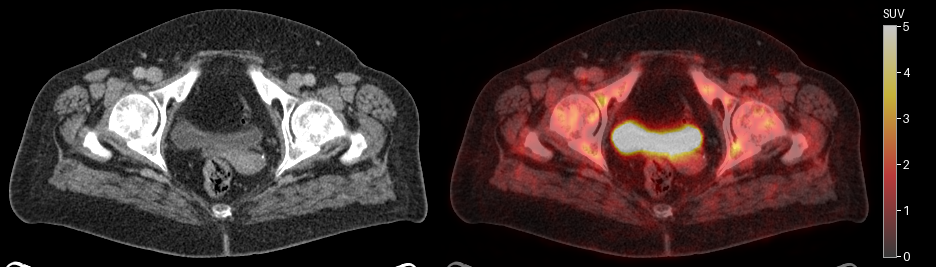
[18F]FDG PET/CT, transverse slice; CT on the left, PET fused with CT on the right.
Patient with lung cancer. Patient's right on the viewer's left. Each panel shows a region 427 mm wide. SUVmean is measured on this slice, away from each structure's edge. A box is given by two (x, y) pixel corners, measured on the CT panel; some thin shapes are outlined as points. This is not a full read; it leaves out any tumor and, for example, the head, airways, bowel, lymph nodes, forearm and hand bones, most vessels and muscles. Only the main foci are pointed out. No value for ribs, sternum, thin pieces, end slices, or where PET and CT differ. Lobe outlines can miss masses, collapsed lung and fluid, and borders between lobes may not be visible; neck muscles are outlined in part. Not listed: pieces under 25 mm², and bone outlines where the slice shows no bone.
The slice passes through the pelvis.
Outlined structures:
Urinary bladder: (172, 121)-(260, 149); peak above SUV 5, the top of the scale
Left femoral artery: (304, 74)-(315, 85)
Right femoral artery: (133, 68)-(145, 78)
Left femoral vein: (287, 73)-(303, 87)
Right femoral vein: (146, 66)-(161, 81)
Left gluteus maximus: (247, 169)-(389, 222); SUVmean 0.8
Right gluteus maximus: (61, 162)-(195, 222); SUVmean 0.8
Right gluteus medius: (64, 128)-(89, 155); SUVmean 1.3
Left iliopsoas: (319, 86)-(343, 113); SUVmean 1.1
Right iliopsoas: (105, 79)-(131, 98); SUVmean 1.0
Left hip bone around the acetabulum: outline (250, 67) (261, 70) (266, 79) (296, 99) (289, 115) (290, 126) (300, 138) (319, 148) (315, 154) (279, 175) (276, 171) (286, 154) (282, 104) (278, 98) (266, 103) (260, 97) (246, 72); SUVmean 2.0
Right hip bone around the acetabulum: outline (194, 65) (199, 74) (186, 97) (166, 104) (166, 120) (158, 144) (164, 162) (162, 169) (131, 149) (127, 142) (144, 135) (159, 114) (156, 102) (148, 93) (163, 89) (186, 75); SUVmean 1.9
Coccyx or lowest sacrum: (213, 205)-(230, 217)
Left femur: (291, 100)-(366, 161); SUVmean 1.7
Right femur: (105, 94)-(157, 140) and (83, 131)-(110, 157); SUVmean 1.9